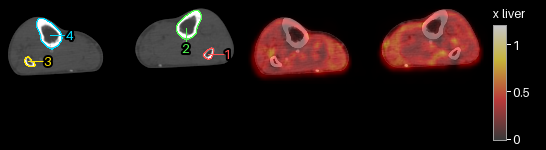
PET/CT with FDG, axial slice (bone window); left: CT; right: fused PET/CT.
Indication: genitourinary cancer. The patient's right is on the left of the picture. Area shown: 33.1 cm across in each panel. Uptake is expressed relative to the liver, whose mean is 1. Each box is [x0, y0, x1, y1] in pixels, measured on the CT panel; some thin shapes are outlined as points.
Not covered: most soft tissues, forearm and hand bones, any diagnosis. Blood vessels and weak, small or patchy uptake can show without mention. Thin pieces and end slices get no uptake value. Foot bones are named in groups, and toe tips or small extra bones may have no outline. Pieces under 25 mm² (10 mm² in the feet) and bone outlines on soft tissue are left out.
The slice passes through the lower legs.
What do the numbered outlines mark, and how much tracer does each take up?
1: left fibula
2: left tibia, mean uptake 0.2 times the liver's
3: right fibula
4: right tibia, mean uptake 0.2 times the liver's